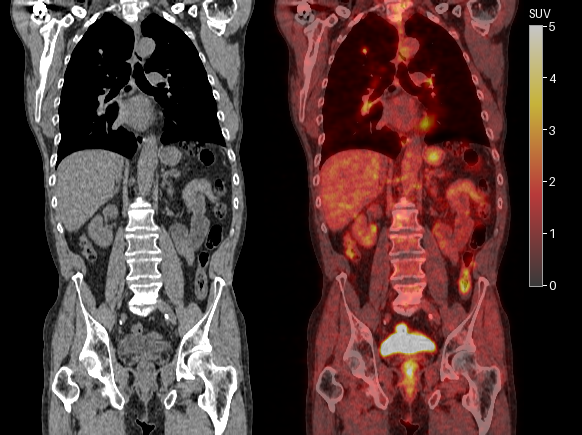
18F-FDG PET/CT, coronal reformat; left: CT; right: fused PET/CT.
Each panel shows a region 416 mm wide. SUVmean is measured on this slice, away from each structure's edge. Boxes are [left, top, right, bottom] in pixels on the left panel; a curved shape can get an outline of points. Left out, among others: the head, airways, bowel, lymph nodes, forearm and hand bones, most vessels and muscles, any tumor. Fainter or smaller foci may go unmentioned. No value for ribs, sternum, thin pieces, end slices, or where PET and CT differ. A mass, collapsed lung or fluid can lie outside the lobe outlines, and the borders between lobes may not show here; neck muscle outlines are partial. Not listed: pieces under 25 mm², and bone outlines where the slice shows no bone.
The plane lies in the middle of the trunk.
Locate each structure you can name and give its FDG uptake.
The left adrenal gland is at [161, 174, 172, 192]. Right adrenal gland: [111, 184, 119, 196]. Urinary bladder at [166, 343, 169, 348]. Right kidney, [87, 202, 117, 246], SUVmean 2.1, similar to the liver. The liver is at [56, 150, 121, 231], SUVmean 2.0. The left lower lobe is at [155, 94, 220, 143], SUVmean 0.5, well below the liver. Right lower lobe [56, 82, 135, 164] and [125, 86, 130, 91] and [126, 67, 130, 72]: SUVmean 0.6, well below the liver. Right middle lobe at [61, 96, 65, 100]. The left upper lobe is at [141, 15, 212, 98] and [219, 133, 224, 145], SUVmean 0.5, well below the liver. Right upper lobe, [61, 13, 133, 95], SUVmean 0.6, well below the liver. Pancreas: [168, 169, 180, 177]. Stomach, [160, 146, 180, 166], SUVmean 2.6; in or next to it: peak SUV 4.1 in this picture. Left atrium [121, 97, 149, 126]: SUVmean 1.3, below the liver. The aorta is at [137, 133, 157, 192] and [138, 39, 154, 57], SUVmean 1.8, similar to the liver. Left iliac vein, [158, 302, 175, 323], SUVmean 1.2, below the liver. The inferior vena cava is at [115, 161, 121, 177]. Portal and splenic vein at [164, 172, 167, 175]. The pulmonary artery is at [148, 73, 160, 81], SUVmean 1.3, below the liver. Left gluteus medius, [220, 289, 236, 359], SUVmean 1.2. The right gluteus medius is at [52, 283, 74, 368], SUVmean 1.0. Left gluteus minimus, [209, 311, 225, 363], SUVmean 1.2. Right gluteus minimus, [67, 306, 86, 366], SUVmean 1.1. The left iliopsoas is at outline 162,229 166,232 180,264 182,306 187,307 192,302 202,309 206,305 211,289 212,292 210,306 186,331 179,329 175,307 164,290 162,247 159,243, SUVmean 1.0. Right iliopsoas outline 117,231 121,232 123,240 122,258 125,266 123,288 114,306 112,320 109,325 104,325 95,318 85,305 85,300 82,297 82,287 86,285 96,306 106,301 109,261: SUVmean 0.9. Left ilium and acetabulum, outline 215,276 221,277 222,286 208,322 206,336 210,351 190,357 188,363 194,371 194,378 188,378 187,380 181,378 178,381 176,380 176,362 178,361 181,339 211,306, SUVmean 0.9. Left inferior pubic (ischiopubic) ramus and ischium [164, 390, 175, 410]: SUVmean 1.2. Right ilium, acetabulum and ischium, outline 77,272 81,274 81,301 94,318 102,324 106,332 114,385 123,399 121,408 114,408 110,404 108,397 101,395 103,384 98,378 89,374 87,370 88,364 82,359 81,352 87,340 87,321 85,320 75,281 73,280 73,276, SUVmean 0.9. The sacrum is at [131, 307, 149, 316]. Left clavicle [172, 4, 183, 12]: SUVmean 0.6. The right clavicle is at [71, 6, 84, 18], SUVmean 0.8. Left femur, [187, 351, 236, 434], SUVmean 0.6. Right femur, [52, 367, 78, 411] and [82, 358, 92, 370], SUVmean 0.5. Left humerus [203, 0, 236, 25]: SUVmean 0.4. Right humerus, [31, 0, 45, 25], SUVmean 0.5. Left scapula [207, 21, 224, 35] and [189, 6, 196, 16]: SUVmean 0.8. The right scapula is at outline 40,0 43,0 44,2 44,5 46,9 46,12 47,13 49,13 49,14 51,15 52,17 54,17 54,18 56,19 57,21 61,21 63,17 64,17 65,15 67,14 67,13 70,13 70,14 72,15 72,21 70,22 69,25 61,25 59,28 59,31 56,36 56,38 55,39 55,42 53,45 53,50 51,54 51,59 50,60 50,63 47,67 47,70 45,73 45,80 44,81 44,85 43,86 43,89 42,90 42,95 41,96 41,100 40,101 40,104 39,105 39,119 38,119 37,121 37,120 35,119 35,94 38,89 38,86 40,85 40,60 41,59 41,56 43,53 43,49 44,48 44,37 42,35 42,34 40,33 40,26 42,26 44,22 46,20 46,13 45,12 45,6 44,4 42,3 41,1 40,1, SUVmean 0.9. Vertebrae (parts of 8 levels), [120, 0, 131, 1] and [121, 4, 139, 20] and [128, 19, 133, 21] and [129, 197, 149, 207] and [126, 210, 157, 230] and [125, 234, 159, 254] and [126, 259, 161, 278] and [129, 283, 161, 303], SUVmean 1.8. The right ribs are at [85, 11, 100, 25] and [73, 36, 81, 42] and [65, 54, 69, 63] and [58, 79, 63, 87] and [54, 97, 59, 106] and [52, 114, 57, 125] and [54, 133, 60, 143] and [50, 154, 56, 164] and [49, 174, 53, 185] and [52, 197, 55, 205] and [57, 223, 61, 231]. Left ribs: [141, 2, 145, 6] and [162, 11, 174, 21] and [184, 32, 192, 36] and [198, 52, 204, 61] and [208, 75, 213, 83] and [212, 90, 218, 100] and [217, 111, 222, 119] and [222, 129, 228, 138] and [228, 148, 234, 158] and [233, 172, 238, 183] and [234, 197, 236, 207].
Increased uptake in or close to the urinary bladder lies at [117, 324, 169, 355]; peak above SUV 5, the top of the scale.
A focus of increased uptake lies in the chest, left of the midline, next to the left upper lobe, at [163, 79, 167, 83]; peak SUV 3.3 in this picture. A focus of increased uptake lies in the chest, right of the midline, next to the right lower lobe, at [98, 101, 106, 110]; peak SUV 3.2 in this picture.
There is also increased uptake at [198, 285, 200, 290] (peak SUV 4.2 in this picture), outside the named organs. Uptake is also increased at [142, 364, 147, 376] (peak above SUV 5, the top of the scale).